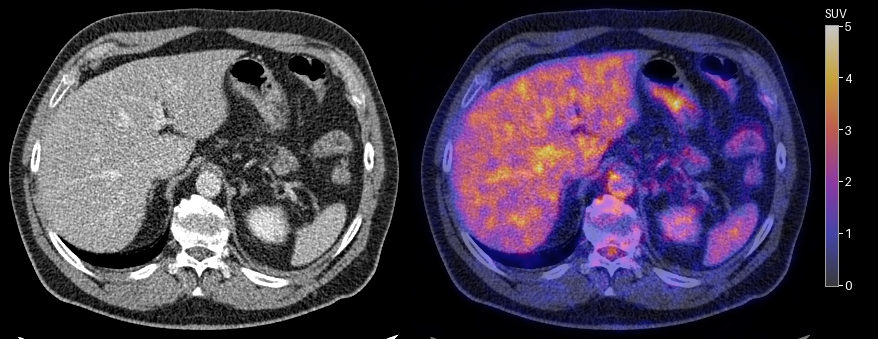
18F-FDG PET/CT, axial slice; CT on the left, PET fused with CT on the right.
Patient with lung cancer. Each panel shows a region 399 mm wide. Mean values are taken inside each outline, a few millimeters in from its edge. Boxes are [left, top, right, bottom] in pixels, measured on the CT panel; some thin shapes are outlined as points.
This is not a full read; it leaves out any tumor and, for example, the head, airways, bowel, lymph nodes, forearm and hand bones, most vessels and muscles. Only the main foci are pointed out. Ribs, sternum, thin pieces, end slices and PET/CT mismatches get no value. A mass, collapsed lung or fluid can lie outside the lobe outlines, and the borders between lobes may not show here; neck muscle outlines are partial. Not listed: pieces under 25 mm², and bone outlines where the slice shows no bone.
Level of the lung bases and upper abdomen.
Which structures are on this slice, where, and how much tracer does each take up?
The left adrenal gland is at [240, 182, 251, 195]. The right adrenal gland is at [149, 184, 156, 201]. Left kidney [249, 208, 284, 241]: SUVmean 2.0. Liver [38, 48, 244, 252]: SUVmean 2.6. Right lower lobe: outline 165,234 158,254 134,266 98,266 78,257 68,246 89,255 125,256 153,247. Pancreas: [274, 158, 296, 172]. Spleen, [291, 204, 345, 266], SUVmean 2.0. The stomach is at [229, 57, 290, 135], SUVmean 1.4; in or next to it: peak SUV 4.8 in this picture. The aorta is at [195, 171, 221, 197], SUVmean 2.1. The inferior vena cava is at [151, 156, 178, 177], SUVmean 2.3. The portal and splenic vein is at [152, 102, 170, 129] and [285, 182, 304, 203]. The left deep back muscles are at [205, 271, 274, 306], SUVmean 0.6. Right deep back muscles [114, 271, 193, 304]: SUVmean 0.7. Vertebrae (parts of three levels) [184, 202, 222, 215] and [169, 227, 229, 277] and [192, 287, 202, 295]: SUVmean 1.8. Right ribs at [49, 89, 64, 106] and [31, 144, 39, 172] and outline 51,234 54,234 79,259 82,266 93,275 78,269 66,260 52,241 and [132, 264, 156, 277]. Left ribs: [365, 144, 373, 170] and [332, 219, 359, 257] and [242, 268, 285, 286].